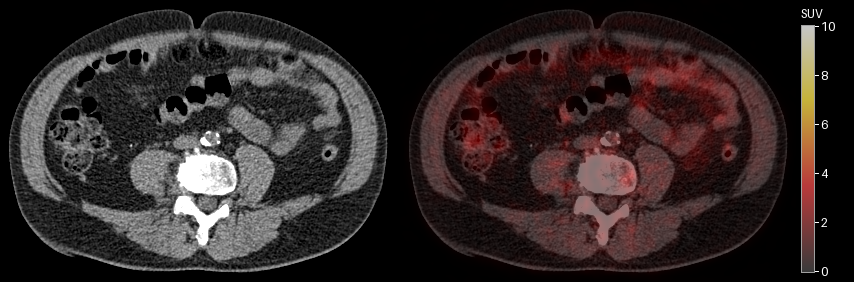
18F-FDG PET/CT, axial slice; CT on the left, PET fused with CT on the right.
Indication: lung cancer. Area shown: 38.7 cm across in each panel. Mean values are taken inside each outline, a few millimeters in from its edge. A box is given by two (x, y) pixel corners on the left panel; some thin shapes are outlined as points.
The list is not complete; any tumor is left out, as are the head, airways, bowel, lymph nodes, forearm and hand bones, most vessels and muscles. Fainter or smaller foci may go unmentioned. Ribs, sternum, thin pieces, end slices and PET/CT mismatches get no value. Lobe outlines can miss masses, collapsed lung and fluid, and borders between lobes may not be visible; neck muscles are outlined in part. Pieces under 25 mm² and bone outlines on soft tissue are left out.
The slice passes through the abdomen.
[{"structure": "aorta", "location": "(209, 134)-(214, 141)"}, {"structure": "left common iliac artery", "location": "(214, 134)-(219, 142)"}, {"structure": "IVC", "location": "(175, 136)-(196, 147)"}, {"structure": "left paraspinal muscles", "location": "(212, 213)-(277, 256)", "uptake": "mean SUV 0.9"}, {"structure": "right paraspinal muscles", "location": "(127, 211)-(196, 255)", "uptake": "mean SUV 0.8"}, {"structure": "left psoas muscle", "location": "(237, 145)-(271, 198)", "uptake": "mean SUV 1.1"}, {"structure": "right psoas muscle", "location": "(132, 151)-(171, 193)", "uptake": "mean SUV 1.1"}, {"structure": "vertebrae (parts of two levels)", "location": "(179, 154)-(236, 195) and (174, 196)-(188, 213) and outline (186, 202) (191, 202) (204, 216) (216, 213) (224, 205) (228, 208) (228, 215) (221, 216) (206, 228) (205, 243) (200, 243) (197, 238) (200, 229) (198, 220) (194, 215) (181, 210)", "uptake": "mean SUV 1.2"}]